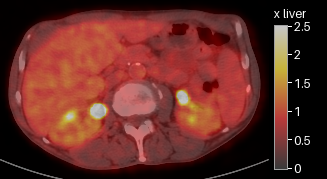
18F-FDG PET/CT, axial view; PET fused with CT.
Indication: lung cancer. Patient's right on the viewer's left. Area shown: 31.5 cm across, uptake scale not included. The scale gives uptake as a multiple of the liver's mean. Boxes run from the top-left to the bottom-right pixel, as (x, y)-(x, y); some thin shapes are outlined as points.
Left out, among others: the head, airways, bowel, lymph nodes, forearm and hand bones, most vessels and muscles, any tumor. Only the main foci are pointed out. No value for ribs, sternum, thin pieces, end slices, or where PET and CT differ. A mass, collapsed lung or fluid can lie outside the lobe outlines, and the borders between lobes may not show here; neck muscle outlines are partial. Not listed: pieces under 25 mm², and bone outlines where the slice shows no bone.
Abdominal level.
[{"structure": "left kidney", "location": "(175, 94)-(217, 125)", "uptake": "mean uptake 1.2 times the liver's"}, {"structure": "right kidney", "location": "(51, 101)-(84, 142) and (85, 119)-(98, 128)", "uptake": "mean uptake 1.4 times the liver's"}, {"structure": "liver", "location": "(22, 16)-(165, 134)", "uptake": "here 1.0 times the whole liver's mean"}, {"structure": "pancreas", "location": "(120, 46)-(143, 61)"}, {"structure": "spleen", "location": "(218, 48)-(243, 124)", "uptake": "mean uptake 0.8 times the liver's"}, {"structure": "stomach", "location": "(153, 21)-(196, 49)", "uptake": "mean uptake 0.5 times the liver's"}, {"structure": "aorta", "location": "(129, 62)-(144, 79)", "uptake": "mean uptake 0.9 times the liver's"}, {"structure": "inferior vena cava", "location": "(106, 70)-(124, 86)"}, {"structure": "left deep back muscles", "location": "(145, 130)-(199, 160)", "uptake": "mean uptake 0.4 times the liver's"}, {"structure": "right deep back muscles", "location": "(73, 134)-(135, 165)", "uptake": "mean uptake 0.5 times the liver's"}, {"structure": "left psoas", "location": "(160, 91)-(170, 118)"}, {"structure": "right psoas", "location": "(103, 98)-(113, 123)"}, {"structure": "vertebrae (parts of two levels)", "location": "(113, 84)-(153, 115) and (145, 121)-(153, 131) and outline (142, 125) (145, 125) (148, 129) (148, 132) (141, 140) (144, 160) (139, 159) (139, 150) (135, 138) (125, 130) (127, 126) (138, 129)"}, {"structure": "right ribs", "location": "(19, 63)-(23, 69) and (16, 92)-(20, 103)"}, {"structure": "left rib", "location": "(242, 55)-(248, 68)"}]
Increased uptake in or close to the left kidney lies at (177, 91)-(188, 103); peak above 2.5 times the liver's mean, the top of the scale. On PET there is increased uptake at (66, 113)-(73, 119) and (90, 104)-(105, 118), in or next to the right kidney (highest among them: peak above 2.5 times the liver's mean, the top of the scale).